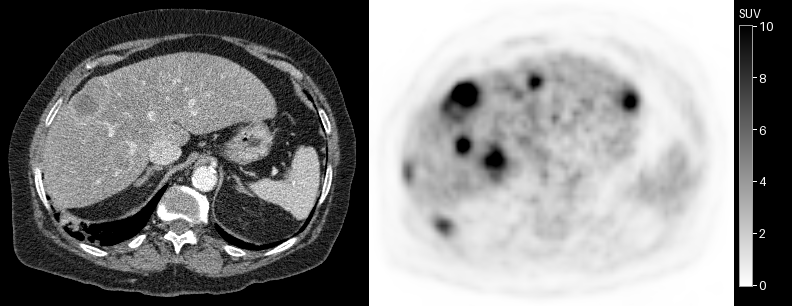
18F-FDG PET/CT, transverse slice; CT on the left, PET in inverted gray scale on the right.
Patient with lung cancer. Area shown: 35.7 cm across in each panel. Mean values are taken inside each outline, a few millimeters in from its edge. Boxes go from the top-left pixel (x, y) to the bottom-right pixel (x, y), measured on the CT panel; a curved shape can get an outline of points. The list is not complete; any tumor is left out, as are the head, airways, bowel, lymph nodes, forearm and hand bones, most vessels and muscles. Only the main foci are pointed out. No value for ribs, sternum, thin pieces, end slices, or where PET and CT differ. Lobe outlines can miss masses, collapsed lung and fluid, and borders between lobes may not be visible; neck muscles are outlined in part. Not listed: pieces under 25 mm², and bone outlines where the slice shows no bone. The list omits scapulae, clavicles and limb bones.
Level of the lung bases and upper abdomen.
Structures:
- Left adrenal gland: (233, 175) to (248, 194)
- Right adrenal gland: (136, 165) to (161, 186)
- Liver: (89, 51) to (276, 164) and (45, 93) to (127, 206); SUVmean 2.9
- Left lower lobe: (217, 227) to (275, 249)
- Right lower lobe: outline (162, 188) (164, 190) (147, 221) (132, 237) (113, 244) (101, 244) (101, 240) (94, 237) (88, 239) (92, 233) (84, 228) (112, 224) (138, 215) and (71, 232) to (83, 239)
- Spleen: (251, 147) to (319, 218); SUVmean 2.7
- Stomach: (223, 119) to (272, 163); SUVmean 2.8; within 1 cm of its outline or inside it: peak SUV 7.9 in this picture
- Aorta: (193, 165) to (216, 190); SUVmean 3.1
- Inferior vena cava: (149, 139) to (181, 164); SUVmean 3.6 away from the focus
- Left deep back muscles: (183, 242) to (239, 274); SUVmean 1.1
- Right deep back muscles: (114, 242) to (170, 269); SUVmean 1.2
- Vertebrae (parts of two levels): (179, 187) to (207, 221) and (157, 208) to (176, 220) and (165, 232) to (195, 252)
- Right ribs: (46, 99) to (61, 124) and (34, 168) to (47, 206) and (128, 235) to (144, 247) and (80, 244) to (105, 255)
- Left ribs: (319, 108) to (329, 132) and (320, 165) to (332, 201) and (266, 238) to (296, 254) and (225, 246) to (245, 255)
There is a focus of increased uptake in the chest, right of the midline, next to the right lower lobe (peak SUV 7.9 in this picture), at (65, 218) to (84, 236). A focus of increased uptake lies at the edge of a right rib, at (35, 162) to (44, 182); peak SUV 6.8 in this picture. Focal uptake at the edge of the inferior vena cava, at (149, 136) to (161, 145): peak SUV 5.1 in this picture.
There is increased uptake at (69, 79) to (143, 183), (129, 70) to (176, 100), (244, 84) to (270, 107) and (157, 102) to (166, 123) (highest among them: peak above SUV 10, the top of the scale).